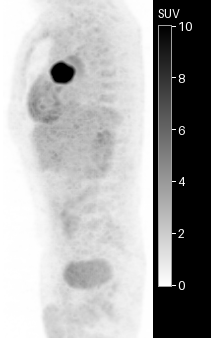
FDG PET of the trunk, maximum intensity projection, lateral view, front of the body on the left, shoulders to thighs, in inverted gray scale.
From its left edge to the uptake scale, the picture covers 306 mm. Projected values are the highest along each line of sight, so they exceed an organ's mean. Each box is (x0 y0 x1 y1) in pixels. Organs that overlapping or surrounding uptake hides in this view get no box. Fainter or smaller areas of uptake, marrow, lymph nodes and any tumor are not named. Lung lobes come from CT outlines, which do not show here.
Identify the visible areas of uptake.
The heart is at (25 73 91 125), peak SUV 5.4 in this picture. The liver is at (30 104 123 188), projected value about SUV 2.6. Urinary bladder (62 259 105 290): peak SUV 4.4 in this picture. The kidney region is at (82 122 117 185), peak SUV 4.5 in this picture.
Increased uptake at the level of the chest covers (48 59 76 85) (peak over SUV 10, where the scale ends).